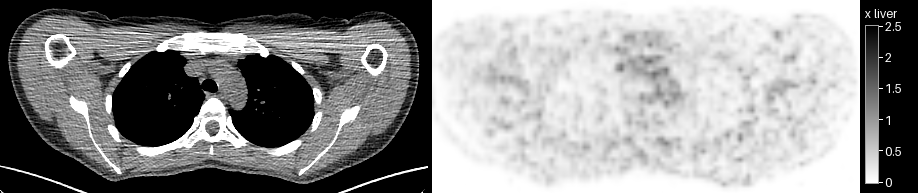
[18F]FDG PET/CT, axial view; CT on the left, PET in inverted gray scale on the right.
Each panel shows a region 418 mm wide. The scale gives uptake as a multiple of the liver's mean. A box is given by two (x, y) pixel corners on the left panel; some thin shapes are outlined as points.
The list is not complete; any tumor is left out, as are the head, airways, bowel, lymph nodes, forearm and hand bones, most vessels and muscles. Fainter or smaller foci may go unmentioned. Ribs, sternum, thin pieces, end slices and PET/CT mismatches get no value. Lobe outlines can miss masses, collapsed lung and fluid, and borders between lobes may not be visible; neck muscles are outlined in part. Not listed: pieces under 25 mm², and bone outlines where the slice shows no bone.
Chest.
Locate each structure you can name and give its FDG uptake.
Left lower lobe at (235, 124)-(293, 147). Left upper lobe (229, 56)-(313, 138): mean uptake 0.2 times the liver's. Right upper lobe, (112, 51)-(204, 146), mean uptake 0.2 times the liver's. Aorta (217, 68)-(245, 107): mean uptake 0.7 times the liver's. The left deep back muscles are at (216, 143)-(243, 159), mean uptake 0.4 times the liver's. Right deep back muscles (180, 142)-(207, 159): mean uptake 0.4 times the liver's. The left humerus is at (361, 43)-(387, 75), mean uptake 0.1 times the liver's. The right humerus is at (45, 34)-(76, 68), mean uptake 0.3 times the liver's. Left scapula: outline (355, 105) (359, 107) (355, 117) (341, 127) (327, 150) (300, 174) (300, 171) (333, 140) (343, 112). The right scapula is at outline (71, 95) (84, 101) (91, 134) (119, 172) (107, 162) (96, 147) (85, 119) (72, 107). Sternum at (186, 32)-(239, 53). Vertebrae (parts of two levels) at (199, 99)-(224, 116) and outline (213, 117) (223, 117) (224, 127) (238, 140) (239, 147) (223, 138) (216, 141) (200, 138) (190, 147) (185, 145) (204, 119) (210, 119) (204, 123) (207, 135) (215, 137) (220, 130) (220, 123). Right ribs at (157, 42)-(167, 50) and (119, 63)-(129, 76) and (107, 95)-(110, 113) and outline (196, 118) (198, 125) (183, 145) (155, 155) (140, 153) (139, 148) (155, 148) (179, 139) (190, 129) and (108, 126)-(119, 141). Left ribs: (256, 43)-(267, 56) and (293, 62)-(303, 73) and (313, 88)-(321, 102) and (313, 112)-(320, 130) and (226, 118)-(247, 145) and (263, 142)-(300, 155).